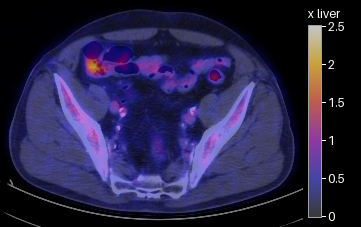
FDG PET/CT, axial view; PET fused with CT.
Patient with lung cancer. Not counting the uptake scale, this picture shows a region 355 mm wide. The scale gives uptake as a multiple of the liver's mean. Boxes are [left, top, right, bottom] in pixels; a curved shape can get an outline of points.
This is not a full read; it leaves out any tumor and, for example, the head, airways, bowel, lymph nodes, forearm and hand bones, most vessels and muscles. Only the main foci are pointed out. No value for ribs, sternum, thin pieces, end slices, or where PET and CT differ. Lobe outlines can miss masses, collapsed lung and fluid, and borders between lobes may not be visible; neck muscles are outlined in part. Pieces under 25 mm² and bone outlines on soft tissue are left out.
Pelvis.
Outlined structures:
Left iliac artery: [189, 108, 195, 114]
Right iliac artery: [119, 105, 125, 110]
Left iliac vein: [183, 113, 194, 124]
Right iliac vein: [109, 102, 118, 113]
Left gluteus maximus: outline 272,161 278,163 278,170 264,183 198,202 184,201 187,194 212,180; mean uptake 0.2 times the liver's
Right gluteus maximus: outline 25,142 45,156 94,177 107,187 112,198 96,198 35,175 22,157 22,146; mean uptake 0.3 times the liver's
Left gluteus medius: [215, 97, 278, 170]; mean uptake 0.2 times the liver's
Right gluteus medius: [27, 85, 86, 162]; mean uptake 0.3 times the liver's
Left gluteus minimus: outline 255,89 263,90 267,97 246,133 228,144 248,112 250,98; mean uptake 0.2 times the liver's
Right gluteus minimus: outline 45,79 51,81 58,104 76,135 65,129 49,108 43,91; mean uptake 0.3 times the liver's
Left iliopsoas: [197, 77, 247, 125]; mean uptake 0.3 times the liver's
Right iliopsoas: [61, 71, 107, 118]; mean uptake 0.3 times the liver's
Left ilium: outline 250,83 253,83 253,87 240,125 219,149 195,185 191,186 193,158 204,133 227,115; mean uptake 0.7 times the liver's
Right ilium: outline 54,74 61,78 80,108 99,126 107,155 108,170 105,176 97,170 82,139 64,114; mean uptake 0.8 times the liver's
Sacrum: [110, 169, 187, 198]; mean uptake 0.4 times the liver's